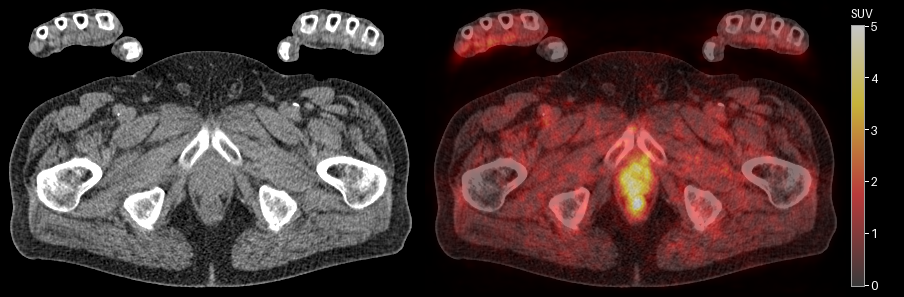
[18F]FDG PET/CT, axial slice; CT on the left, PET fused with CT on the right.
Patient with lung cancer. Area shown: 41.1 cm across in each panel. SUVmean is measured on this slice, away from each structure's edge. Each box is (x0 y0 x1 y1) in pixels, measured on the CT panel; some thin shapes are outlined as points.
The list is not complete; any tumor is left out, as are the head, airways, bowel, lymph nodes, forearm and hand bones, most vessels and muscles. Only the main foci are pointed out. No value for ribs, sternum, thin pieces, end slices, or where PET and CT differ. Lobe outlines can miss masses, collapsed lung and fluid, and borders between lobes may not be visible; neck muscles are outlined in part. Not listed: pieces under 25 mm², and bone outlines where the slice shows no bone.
Pelvis.
| Structure | Location | Uptake |
|---|---|---|
| left gluteus maximus | (235 209 385 270) | SUVmean about 0.8 |
| right gluteus maximus | (35 211 190 267) | SUVmean about 0.8 |
| left iliopsoas | (309 120 341 150) | SUVmean about 0.9 |
| right iliopsoas | (78 134 100 156) | SUVmean about 1.1 |
| left ischium | (258 186 296 230) | SUVmean about 1.3 |
| left pubic bone | (212 128 241 167) | SUVmean about 1.7 |
| right ischium | (125 188 164 228) | SUVmean about 1.0 |
| right pubic bone | (178 128 208 170) | SUVmean about 1.6 |
| left femur | (316 156 385 208) | SUVmean about 0.6 |
| right femur | (37 158 102 211) | SUVmean about 0.5 |
There is increased uptake at (200 174 217 205) and (209 165 215 171) (brightest of these: peak over SUV 5, where the scale ends).